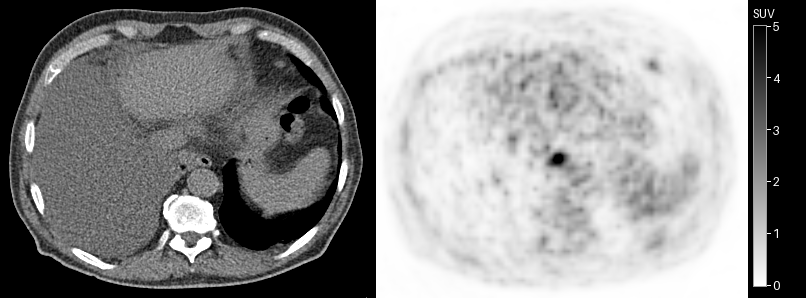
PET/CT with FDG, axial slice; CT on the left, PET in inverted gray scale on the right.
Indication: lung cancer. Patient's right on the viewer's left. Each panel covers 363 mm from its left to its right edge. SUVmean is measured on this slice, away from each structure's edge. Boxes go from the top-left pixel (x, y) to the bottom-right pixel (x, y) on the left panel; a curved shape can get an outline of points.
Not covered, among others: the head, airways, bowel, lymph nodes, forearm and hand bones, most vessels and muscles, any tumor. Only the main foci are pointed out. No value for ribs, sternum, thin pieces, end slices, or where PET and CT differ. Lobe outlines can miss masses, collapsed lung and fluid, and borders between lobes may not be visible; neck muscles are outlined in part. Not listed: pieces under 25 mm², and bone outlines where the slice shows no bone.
Lower chest and upper abdomen.
| Structure | Location | Uptake |
|---|---|---|
| liver | (104, 44) to (233, 121) | mean SUV 1.6 |
| lower lobe of the left lung | outline (229, 163) (235, 167) (238, 184) (238, 191) (230, 200) (231, 210) (240, 224) (303, 224) (330, 199) (336, 181) (335, 190) (324, 213) (301, 238) (285, 238) (277, 234) (269, 239) (268, 247) (246, 247) (225, 230) (220, 219) (219, 211) (225, 199) (223, 169) and (320, 98) to (335, 117) | mean SUV 0.6 |
| upper lobe of the left lung | (293, 58) to (322, 90) | - |
| spleen | (242, 147) to (328, 195) | mean SUV 1.5 |
| stomach with its contents | (240, 118) to (278, 174) and (228, 54) to (236, 63) | mean SUV 1.6 |
| right atrium | (182, 120) to (190, 128) | - |
| aorta | (188, 169) to (219, 197) | mean SUV 1.6 |
| IVC | (151, 129) to (184, 151) | mean SUV 1.3 |
| left paraspinal muscles | (197, 251) to (256, 273) | mean SUV 0.5 |
| right paraspinal muscles | (129, 252) to (187, 274) | mean SUV 0.7 |
| vertebrae (parts of two levels) | (163, 195) to (215, 233) and (171, 237) to (182, 243) and (199, 238) to (210, 243) and (169, 243) to (210, 260) | - |
| right ribs | (46, 64) to (59, 82) and (26, 123) to (33, 153) and (32, 184) to (44, 216) and (160, 231) to (170, 245) and (74, 249) to (115, 268) | - |
| left ribs | (333, 98) to (342, 125) and (337, 163) to (345, 191) and (276, 229) to (315, 257) and (212, 229) to (217, 235) | - |
A focus of increased uptake lies in the lower chest or upper abdomen, near the midline, at (176, 153) to (187, 164); peak above the display maximum of SUV 5.